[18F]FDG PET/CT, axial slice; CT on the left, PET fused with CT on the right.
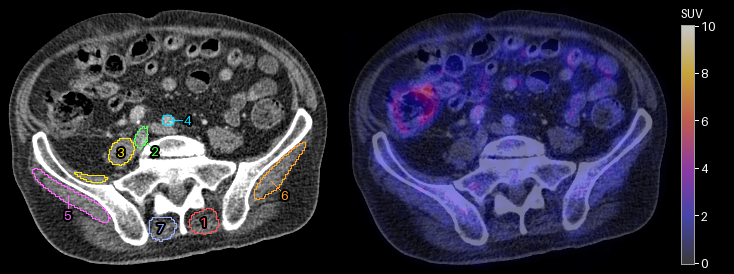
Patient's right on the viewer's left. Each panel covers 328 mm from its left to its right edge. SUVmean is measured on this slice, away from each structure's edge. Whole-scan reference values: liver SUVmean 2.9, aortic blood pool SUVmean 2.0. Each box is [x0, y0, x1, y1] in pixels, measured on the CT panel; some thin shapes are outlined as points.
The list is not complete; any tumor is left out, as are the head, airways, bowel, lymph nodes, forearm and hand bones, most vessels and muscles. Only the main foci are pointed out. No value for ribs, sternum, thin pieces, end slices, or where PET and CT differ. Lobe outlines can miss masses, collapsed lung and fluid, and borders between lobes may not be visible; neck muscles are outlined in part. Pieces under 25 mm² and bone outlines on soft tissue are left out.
The slice passes through the pelvis.
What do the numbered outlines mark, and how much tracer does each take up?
1: left deep back muscles, SUVmean 0.8
2: right common iliac vein
3: right psoas and iliacus, SUVmean 0.8
4: left common iliac artery
5: right gluteus medius, SUVmean 1.4
6: left gluteus medius, SUVmean 1.6
7: right deep back muscles, SUVmean 0.9
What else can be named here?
Right iliac artery: [131, 105, 145, 124]
Left common iliac vein: [149, 122, 174, 134]
Left gluteus maximus: [251, 199, 278, 222]; SUVmean 0.7
Right gluteus maximus: [75, 217, 118, 248]; SUVmean 0.8
Left psoas: [208, 126, 239, 150]; SUVmean 1.0
Left ilium: outline 299,109 304,109 310,117 310,128 298,144 259,175 248,192 245,218 238,227 228,230 223,225 223,199 236,178 240,163 256,162 275,148 288,133; SUVmean 1.5
Right ilium: outline 37,132 44,132 51,154 72,177 88,185 111,185 133,205 147,232 142,244 126,242 115,230 111,214 96,199 55,178 35,161 32,137; SUVmean 1.8
Sacrum: [114, 155, 235, 228]; SUVmean 1.6
Vertebra: [143, 135, 202, 156]; SUVmean 1.6
There is also increased uptake at [76, 86, 91, 98] (peak SUV 5.5 in this picture), outside the named organs.